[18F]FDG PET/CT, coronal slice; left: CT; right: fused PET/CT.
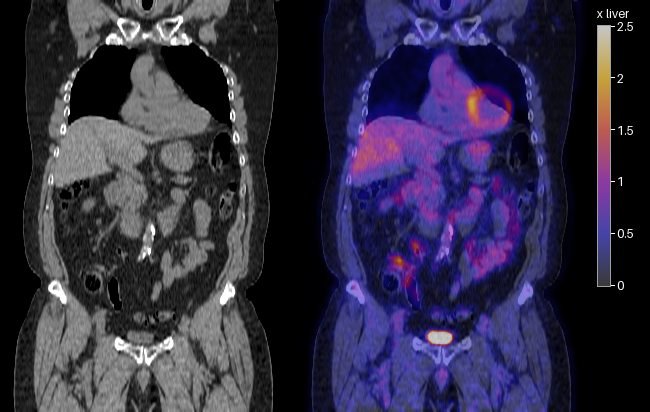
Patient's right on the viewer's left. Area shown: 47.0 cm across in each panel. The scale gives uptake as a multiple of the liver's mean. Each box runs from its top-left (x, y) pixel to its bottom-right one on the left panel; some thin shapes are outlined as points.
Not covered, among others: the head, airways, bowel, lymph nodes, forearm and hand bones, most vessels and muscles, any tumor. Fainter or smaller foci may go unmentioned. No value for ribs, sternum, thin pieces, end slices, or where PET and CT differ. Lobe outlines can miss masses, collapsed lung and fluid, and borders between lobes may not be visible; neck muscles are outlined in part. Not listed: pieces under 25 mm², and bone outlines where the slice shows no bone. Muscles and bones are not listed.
The plane lies in the middle of the trunk.
The bladder is at (127, 331) to (153, 345), peak above the display maximum of 2.5 x liver. Right kidney at (83, 200) to (93, 211). Liver, (54, 115) to (161, 186), mean uptake on this slice 0.9 times the whole liver's mean. The middle lobe of the right lung is at (68, 84) to (125, 121), about 0.3 x liver. Upper lobe of the left lung, (162, 44) to (229, 124), about 0.2 x liver. The upper lobe of the right lung is at (73, 47) to (135, 93), about 0.2 x liver. Pancreas, (126, 178) to (147, 211) and (175, 175) to (191, 183), about 0.7 x liver. Stomach with its contents (161, 140) to (193, 171): about 0.7 x liver. The left lobe of the thyroid is at (152, 6) to (161, 15). Right lobe of the thyroid: (140, 12) to (142, 15). Heart muscle (162, 100) to (210, 133): about 1.2 x liver. Right atrium, (121, 91) to (146, 127), about 0.6 x liver. Left ventricle (174, 106) to (204, 130): about 1.0 x liver. Right ventricle (146, 109) to (171, 133): about 0.7 x liver. Aorta (131, 56) to (153, 102) and (143, 222) to (153, 252): about 0.8 x liver. The left external iliac or femoral artery is at (182, 315) to (188, 324). The right external iliac or femoral artery is at (93, 309) to (104, 320). The right common iliac artery is at (138, 256) to (142, 258). Left external iliac or femoral vein at (178, 321) to (187, 336). The right external iliac or femoral vein is at (96, 318) to (104, 336). The portal or splenic vein is at outline (109, 150) (112, 150) (113, 153) (125, 153) (128, 161) (132, 162) (136, 171) (142, 175) (143, 180) (140, 180) (139, 177) (134, 177) (133, 174) (129, 174) (128, 171) (124, 171) (116, 161) (110, 161) and (170, 178) to (175, 180). Right ventricular outflow tract where it becomes the main pulmonary artery, (154, 72) to (177, 105), about 0.8 x liver.